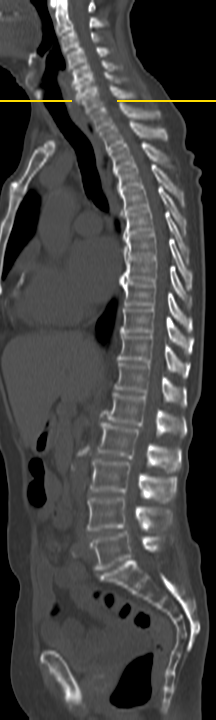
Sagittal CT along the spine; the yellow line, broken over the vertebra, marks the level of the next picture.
The line crosses the C7 vertebral body.
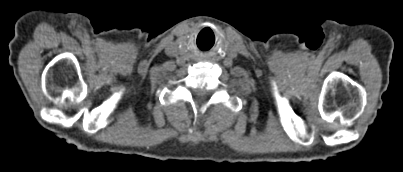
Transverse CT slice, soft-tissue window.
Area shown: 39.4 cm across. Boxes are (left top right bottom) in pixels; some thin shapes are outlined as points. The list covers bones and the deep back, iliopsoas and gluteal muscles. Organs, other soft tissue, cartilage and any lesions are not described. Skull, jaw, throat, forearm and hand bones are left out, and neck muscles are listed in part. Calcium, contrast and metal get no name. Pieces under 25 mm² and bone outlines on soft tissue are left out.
Part of C6: (197 62 216 66). C7 vertebra at (169 64 221 89) and (179 91 196 115) and (202 96 221 112). Part of T1 at (160 88 190 104) and (214 91 241 110). Right 1st rib: (157 89 165 98). The left clavicle is at outline 274,85 291,110 305,123 312,137 309,143 293,138 284,128. Right clavicle at (83 89 123 131). Left humerus at (318 71 366 127). The right humerus is at (41 52 86 106). The left scapula is at (324 127 356 145). The right scapula is at (42 106 85 127). The left deep back muscles (part) are at (203 105 230 135). The right deep back muscles (part) are at (166 104 190 130).